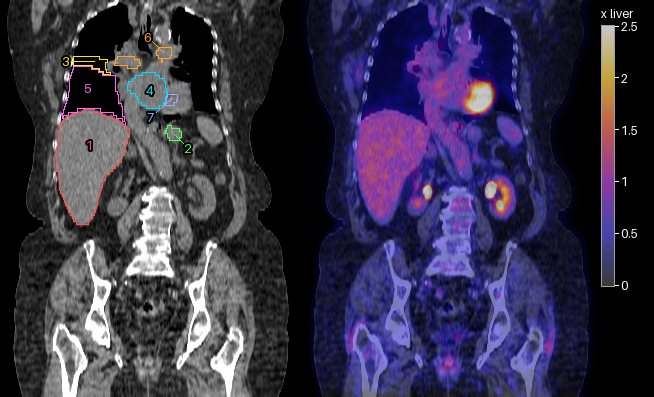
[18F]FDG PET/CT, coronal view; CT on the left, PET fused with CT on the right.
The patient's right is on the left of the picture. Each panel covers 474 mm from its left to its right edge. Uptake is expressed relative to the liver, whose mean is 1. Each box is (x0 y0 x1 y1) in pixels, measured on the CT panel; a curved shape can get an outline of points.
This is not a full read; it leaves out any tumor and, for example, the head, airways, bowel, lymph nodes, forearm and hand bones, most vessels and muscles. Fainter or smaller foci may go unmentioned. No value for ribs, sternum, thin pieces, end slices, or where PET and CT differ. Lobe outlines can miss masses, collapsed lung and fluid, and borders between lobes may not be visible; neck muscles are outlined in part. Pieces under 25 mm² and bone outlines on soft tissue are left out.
The plane lies in the middle of the trunk.
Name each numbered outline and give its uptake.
1: liver, here 1.1 times the whole liver's mean
2: stomach
3: right middle lobe
4: left atrium, mean uptake 0.9 times the liver's
5: right lower lobe, mean uptake 0.4 times the liver's
6: pulmonary artery, mean uptake 0.8 times the liver's
7: left ventricle
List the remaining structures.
Left adrenal gland: (173 150 184 165)
Right adrenal gland: (125 141 135 158)
Left kidney: (189 175 215 218); mean uptake 1.3 times the liver's
Right kidney: (107 200 126 215) and (115 175 121 187); mean uptake 0.9 times the liver's
Left lower lobe: (165 116 177 121)
Left upper lobe: (170 9 216 112); mean uptake 0.3 times the liver's
Right upper lobe: (75 3 131 58); mean uptake 0.3 times the liver's
Pancreas: (190 159 203 168)
Spleen: (196 116 222 146); mean uptake 0.7 times the liver's
Myocardium: (162 84 191 115); above 2.5 times the liver's mean, the top of the scale
Aorta: outline 128,94 133,94 137,100 137,112 144,127 151,131 154,137 161,141 162,146 168,150 168,162 172,172 168,180 159,174 148,147 144,146 140,138 137,137 136,131 126,121 125,97 and (155 28 169 40); mean uptake 0.8 times the liver's
Left gluteus maximus: (248 313 251 330)
Left gluteus medius: (209 250 244 321); mean uptake 0.3 times the liver's
Right gluteus medius: (51 247 85 327); mean uptake 0.4 times the liver's
Left gluteus minimus: (210 309 215 315)
Right gluteus minimus: outline 89,288 91,288 91,302 89,303 85,318 80,322 80,324 73,324 75,319 77,319 86,308 86,297
Left psoas: (175 200 191 249); mean uptake 0.3 times the liver's
Left iliacus: (191 259 203 280)
Right psoas: (119 197 140 240); mean uptake 0.3 times the liver's
Right iliacus: (96 253 110 277)
Left ilium, acetabulum and ischium: outline 209,241 212,244 216,244 209,259 203,284 203,299 209,316 210,327 201,343 190,350 180,368 177,368 177,356 180,356 181,353 186,353 188,349 188,331 194,315 194,306 188,290 189,284 192,281 198,281 202,277 207,258 206,247; mean uptake 0.5 times the liver's
Right ilium and acetabulum: (84 241 110 346); mean uptake 0.4 times the liver's
Right inferior pubic (ischiopubic) ramus and ischium: (115 353 121 368)
Sacrum: (127 256 173 274); mean uptake 0.6 times the liver's
Left femur: (211 328 242 396); mean uptake 0.3 times the liver's
Right femur: (53 325 86 396) and (86 328 90 337); mean uptake 0.4 times the liver's
Vertebrae (parts of four levels): (156 188 165 190) and (146 194 173 215) and (140 216 171 237) and (133 238 170 255); mean uptake 0.7 times the liver's
Right ribs: (108 0 117 8) and (88 13 95 18) and (78 22 83 30) and (72 41 77 46) and (68 56 72 65) and (64 72 68 80) and (62 94 66 102) and (58 113 61 124) and (53 141 55 149) and (53 172 55 180)
Left ribs: (185 9 193 15) and (204 19 210 24) and (212 28 216 37) and (213 41 217 52) and (212 53 216 65) and (212 66 216 77) and (212 81 215 90) and (215 100 220 112) and (223 128 227 133) and (227 153 231 165)
Increased uptake in or close to the left kidney lies at (185 181 195 196), (196 197 206 208) and (202 188 205 193); brightest of these: peak above 2.5 times the liver's mean, the top of the scale. On PET there is increased uptake at (123 184 131 199), in or next to the right kidney (peak above 2.5 times the liver's mean, the top of the scale).